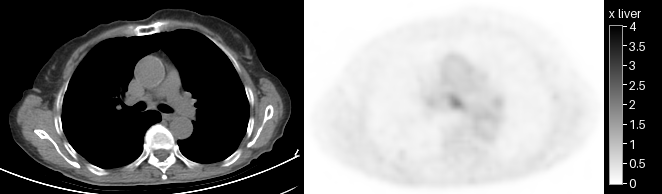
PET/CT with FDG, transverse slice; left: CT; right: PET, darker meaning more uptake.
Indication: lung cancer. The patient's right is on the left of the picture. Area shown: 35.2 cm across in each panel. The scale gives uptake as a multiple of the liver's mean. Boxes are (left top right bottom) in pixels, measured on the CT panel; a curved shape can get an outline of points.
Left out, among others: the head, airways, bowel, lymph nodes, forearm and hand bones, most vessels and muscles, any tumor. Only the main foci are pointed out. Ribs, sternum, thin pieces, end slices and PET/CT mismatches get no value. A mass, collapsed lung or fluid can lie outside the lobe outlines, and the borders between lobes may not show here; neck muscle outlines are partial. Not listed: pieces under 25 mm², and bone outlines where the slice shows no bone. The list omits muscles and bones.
Chest.
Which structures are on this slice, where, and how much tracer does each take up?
[{"structure": "left lower lobe", "location": "(178 128 240 163)", "uptake": "mean uptake 0.2 times the liver's"}, {"structure": "right lower lobe", "location": "outline 145,111 155,112 161,118 145,129 142,151 138,157 121,166 96,166 120,144 128,127", "uptake": "mean uptake 0.3 times the liver's"}, {"structure": "left upper lobe", "location": "(154 29 248 139)", "uptake": "mean uptake 0.2 times the liver's"}, {"structure": "right upper lobe", "location": "(62 36 158 164)", "uptake": "mean uptake 0.2 times the liver's"}, {"structure": "aorta", "location": "(135 55 163 86) and (169 117 193 139)", "uptake": "mean uptake 0.7 times the liver's"}, {"structure": "pulmonary artery", "location": "(156 71 193 115)", "uptake": "mean uptake 0.7 times the liver's"}]
A focus of increased uptake lies in the chest, near the midline, at (147 96 157 107); peak uptake 1.8 times the liver's mean.